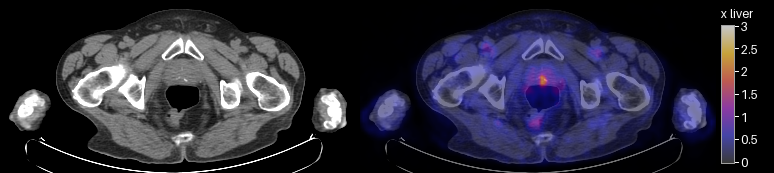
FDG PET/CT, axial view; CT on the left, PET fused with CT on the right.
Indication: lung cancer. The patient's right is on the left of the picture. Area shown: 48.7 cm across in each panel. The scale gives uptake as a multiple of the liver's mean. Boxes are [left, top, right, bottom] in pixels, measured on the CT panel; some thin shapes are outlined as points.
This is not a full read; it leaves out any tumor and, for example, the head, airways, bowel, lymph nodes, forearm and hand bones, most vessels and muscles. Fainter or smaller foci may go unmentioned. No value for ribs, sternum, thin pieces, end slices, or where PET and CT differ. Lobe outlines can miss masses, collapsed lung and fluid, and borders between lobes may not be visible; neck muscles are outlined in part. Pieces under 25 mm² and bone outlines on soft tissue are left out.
The slice passes through the pelvis.
The left gluteus maximus is at [198, 114, 270, 155], mean uptake 0.3 times the liver's. Right gluteus maximus [92, 109, 167, 157]: mean uptake 0.3 times the liver's. Left iliopsoas, [248, 54, 266, 69], mean uptake 0.3 times the liver's. Right iliopsoas [96, 44, 117, 61]: mean uptake 0.4 times the liver's. The left ischium is at [220, 81, 240, 108], mean uptake 0.2 times the liver's. Left pubic bone [185, 40, 203, 59]: mean uptake 0.3 times the liver's. Right acetabulum and ischium, [119, 77, 144, 109], mean uptake 0.3 times the liver's. Right pubic bone [162, 38, 182, 59]: mean uptake 0.4 times the liver's. Coccyx or lowest sacrum: [176, 134, 192, 143]. Left femur, [245, 72, 289, 111], mean uptake 0.2 times the liver's. Right femur, [73, 63, 129, 107], mean uptake 0.3 times the liver's.
There is increased uptake at [181, 77, 183, 82] (peak uptake 2.1 times the liver's mean).